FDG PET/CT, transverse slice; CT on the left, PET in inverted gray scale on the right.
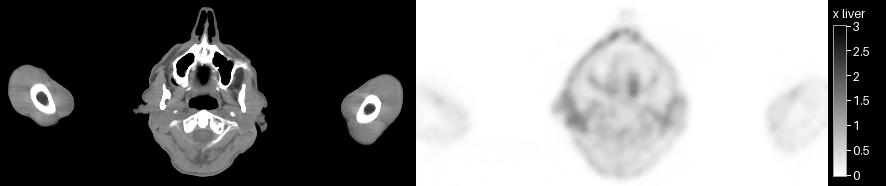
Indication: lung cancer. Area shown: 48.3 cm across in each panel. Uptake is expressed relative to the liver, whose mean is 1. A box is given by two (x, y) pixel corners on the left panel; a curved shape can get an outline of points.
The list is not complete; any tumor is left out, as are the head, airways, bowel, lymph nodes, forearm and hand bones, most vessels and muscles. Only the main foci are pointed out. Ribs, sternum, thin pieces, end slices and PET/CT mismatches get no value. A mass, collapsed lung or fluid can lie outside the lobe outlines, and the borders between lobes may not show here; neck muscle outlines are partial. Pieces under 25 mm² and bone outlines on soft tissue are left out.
Level of the upper cervical spine.
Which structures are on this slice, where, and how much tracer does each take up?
Left humerus, (357, 95)-(380, 122), mean uptake 0.3 times the liver's. Right humerus (31, 83)-(55, 113): mean uptake 0.1 times the liver's. The cervical vertebrae (parts of two levels) are at (183, 111)-(237, 134) and (198, 117)-(207, 127) and (170, 121)-(177, 126) and (212, 138)-(219, 143), mean uptake 0.6 times the liver's.
Focal uptake at the level of the upper neck, left of the midline, in front of the spine, at (215, 83)-(219, 93): peak uptake 1.5 times the liver's mean. Focal uptake at the level of the upper neck, far right of the midline, at (154, 115)-(164, 122): peak uptake 1.5 times the liver's mean.